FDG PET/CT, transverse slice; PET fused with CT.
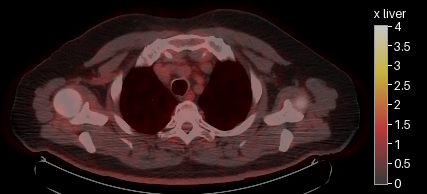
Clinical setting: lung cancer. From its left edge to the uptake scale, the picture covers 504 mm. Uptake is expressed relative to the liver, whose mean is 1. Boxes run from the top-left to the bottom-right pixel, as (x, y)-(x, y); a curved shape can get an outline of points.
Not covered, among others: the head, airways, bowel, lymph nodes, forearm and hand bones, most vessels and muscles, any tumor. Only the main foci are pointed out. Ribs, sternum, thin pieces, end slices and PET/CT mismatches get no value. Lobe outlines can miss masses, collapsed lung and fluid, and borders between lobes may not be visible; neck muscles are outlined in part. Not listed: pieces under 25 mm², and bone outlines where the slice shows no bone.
Lower neck and top of the chest.
| Structure | Location | Uptake |
|---|---|---|
| upper lobe of the left lung | (200, 61)-(250, 130) | about 0.3 x liver |
| upper lobe of the right lung | (121, 67)-(176, 133) | about 0.3 x liver |
| left paraspinal muscles | (191, 137)-(214, 156) | about 0.4 x liver |
| right paraspinal muscles | (158, 137)-(183, 157) | about 0.4 x liver |
| right clavicle | (165, 52)-(171, 57) | - |
| left humerus | (290, 96)-(307, 112) | - |
| right humerus | (54, 88)-(84, 119) | about 0.4 x liver |
| left scapula | (265, 100)-(302, 150) | about 0.3 x liver |
| right scapula | (69, 103)-(107, 126) and (79, 129)-(94, 151) | about 0.4 x liver |
| sternum | (163, 34)-(207, 51) | - |
| vertebrae (parts of two levels) | (175, 101)-(197, 119) and outline (180, 120) (183, 120) (180, 128) (185, 134) (187, 135) (192, 130) (191, 120) (193, 120) (213, 138) (208, 140) (196, 135) (187, 143) (178, 135) (163, 138) (162, 135) (173, 129) | about 0.6 x liver |
| right ribs | (136, 45)-(157, 66) and (111, 76)-(121, 100) and (115, 116)-(131, 133) and (167, 117)-(175, 127) | - |
| left ribs | (216, 39)-(233, 60) and (251, 72)-(261, 102) and outline (252, 115) (254, 117) (251, 123) (241, 132) (232, 135) (214, 134) (198, 121) (200, 116) (205, 123) (217, 130) (230, 131) | - |